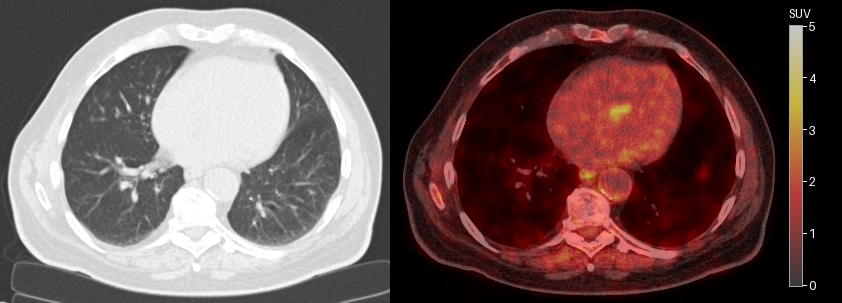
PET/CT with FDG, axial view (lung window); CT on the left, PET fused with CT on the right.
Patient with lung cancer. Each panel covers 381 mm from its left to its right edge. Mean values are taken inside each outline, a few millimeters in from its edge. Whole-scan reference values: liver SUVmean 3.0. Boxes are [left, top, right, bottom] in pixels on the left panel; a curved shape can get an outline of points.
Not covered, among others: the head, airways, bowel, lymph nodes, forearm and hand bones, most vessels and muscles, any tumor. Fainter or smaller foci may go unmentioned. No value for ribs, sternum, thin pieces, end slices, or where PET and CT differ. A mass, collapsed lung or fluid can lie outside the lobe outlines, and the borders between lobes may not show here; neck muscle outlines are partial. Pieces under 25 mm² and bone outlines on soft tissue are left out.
Thoracic level.
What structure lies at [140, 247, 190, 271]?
Right deep back muscles, SUVmean about 1.9.
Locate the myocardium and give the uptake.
Outline 257,65 272,65 281,73 289,93 289,111 275,143 258,157 240,160 237,155 258,145 276,123 282,98 277,79 270,72 257,72 245,82 232,108 208,124 206,116 228,94 234,82; SUVmean about 1.8, below the liver.
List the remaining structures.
Right ventricle: [177, 56, 256, 117]; SUVmean about 1.6, below the liver
Sternum: [188, 28, 218, 42]
Right lower lobe: [62, 136, 184, 246]; SUVmean about 0.7, well below the liver
Left atrium: [179, 129, 236, 166]; SUVmean about 1.7, below the liver
Aorta: [205, 167, 238, 201]; SUVmean about 1.5, below the liver
Left upper lobe: [274, 53, 330, 132]; SUVmean about 0.6, well below the liver
Left ventricle: [209, 73, 281, 154]; SUVmean about 1.8, below the liver
Right scapula: [36, 184, 49, 208]
Right ribs: outline 123,47 125,52 122,57 90,84 86,84 89,76 109,56 116,55 117,50 and [59, 115, 70, 141] and [51, 162, 59, 188] and [66, 213, 104, 252] and [146, 221, 174, 248]
Right atrium: [153, 85, 205, 149]; SUVmean about 1.6, below the liver
Left lower lobe: [228, 116, 341, 246]; SUVmean about 0.6, well below the liver
Right middle lobe: [66, 45, 192, 149]; SUVmean about 0.5, well below the liver
Left ribs: [286, 54, 315, 80] and [331, 99, 345, 135] and [342, 152, 350, 177] and [317, 198, 339, 231] and outline 217,221 250,246 266,252 278,252 279,255 263,257 232,247 215,230
Left deep back muscles: [202, 249, 250, 271]; SUVmean about 1.6
Vertebrae (parts of three levels): [174, 189, 215, 229] and [203, 232, 219, 240] and [174, 233, 188, 238] and [173, 236, 218, 255] and [225, 246, 232, 251] and [194, 264, 199, 269]; SUVmean about 2.1